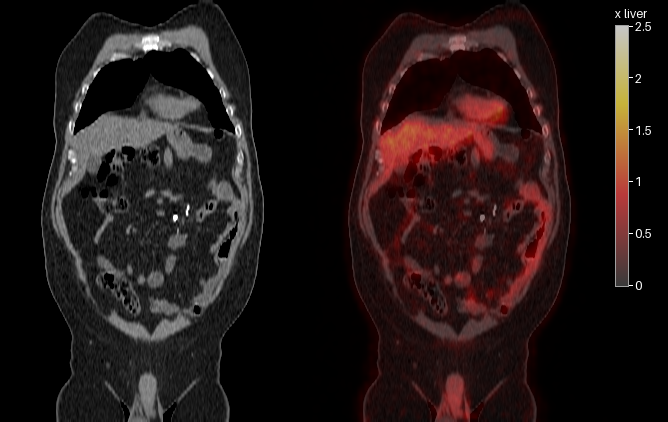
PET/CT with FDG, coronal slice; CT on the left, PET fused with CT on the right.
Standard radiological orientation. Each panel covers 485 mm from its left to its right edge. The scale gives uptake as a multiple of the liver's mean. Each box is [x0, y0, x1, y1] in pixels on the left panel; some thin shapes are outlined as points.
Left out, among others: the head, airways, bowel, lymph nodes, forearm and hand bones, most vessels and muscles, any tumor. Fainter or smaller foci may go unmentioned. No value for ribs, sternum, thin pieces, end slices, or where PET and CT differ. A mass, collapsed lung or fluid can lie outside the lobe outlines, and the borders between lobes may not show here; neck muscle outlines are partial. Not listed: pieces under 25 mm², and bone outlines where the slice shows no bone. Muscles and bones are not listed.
The plane lies in the front part of the trunk.
| Structure | Location | Uptake |
|---|---|---|
| gallbladder | [86, 156, 101, 174] | mean uptake 0.7 times the liver's |
| liver | outline 104,113 118,116 119,119 134,119 135,122 168,122 169,125 176,125 176,127 173,127 172,130 167,130 166,133 162,133 161,137 151,140 145,146 139,146 138,149 134,149 133,146 121,146 120,149 109,149 103,155 89,155 86,159 85,174 82,175 81,180 78,183 74,183 68,193 63,193 65,184 72,180 79,168 77,150 74,143 76,134 78,131 82,131 83,128 88,128 | mean uptake on this slice 0.9 times the whole liver's mean |
| right middle lobe | [74, 81, 142, 130] | mean uptake 0.1 times the liver's |
| left upper lobe | outline 151,50 156,50 157,53 173,53 174,50 185,50 186,53 189,53 191,58 195,59 195,62 202,69 205,69 213,87 219,91 220,102 225,109 227,118 231,122 232,130 229,130 228,127 217,127 216,124 212,124 206,103 195,93 190,93 184,87 179,87 178,83 166,83 165,80 155,77 149,66 144,62 | mean uptake 0.1 times the liver's |
| right upper lobe | [95, 59, 148, 83] | mean uptake 0.1 times the liver's |
| stomach | [166, 128, 191, 152] | mean uptake 0.6 times the liver's |
| myocardium | [182, 97, 199, 112] | - |
| right ventricle | [149, 94, 184, 118] | mean uptake 0.7 times the liver's |